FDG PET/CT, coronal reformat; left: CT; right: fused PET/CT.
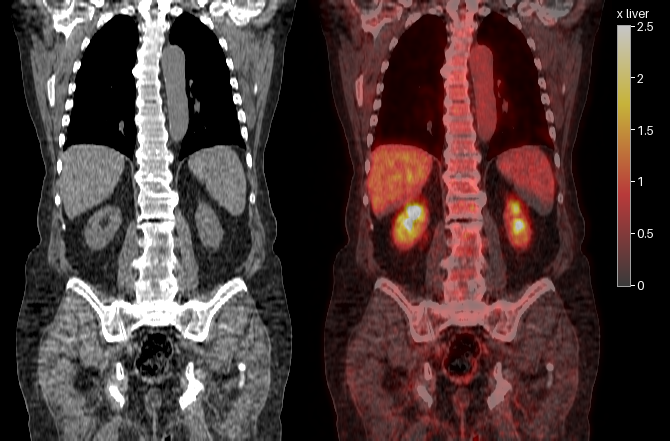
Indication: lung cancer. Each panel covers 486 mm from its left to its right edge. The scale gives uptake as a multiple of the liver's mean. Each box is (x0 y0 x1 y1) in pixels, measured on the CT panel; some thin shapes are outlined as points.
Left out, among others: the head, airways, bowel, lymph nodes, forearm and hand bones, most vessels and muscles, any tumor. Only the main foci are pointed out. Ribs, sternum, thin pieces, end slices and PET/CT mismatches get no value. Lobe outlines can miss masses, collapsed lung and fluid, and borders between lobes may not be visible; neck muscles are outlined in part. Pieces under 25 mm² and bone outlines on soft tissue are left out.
The plane lies in the back part of the trunk.
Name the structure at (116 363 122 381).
Right hip bone.
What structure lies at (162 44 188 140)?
Aorta, mean uptake 0.7 times the liver's.
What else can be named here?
Left ilium: outline 232,278 241,278 244,281 246,290 233,293 225,302 221,303 221,306 211,316 208,331 203,340 192,340 191,337 186,337 189,325 195,321 197,315 197,303 209,303 210,300 214,299 220,288 227,285; mean uptake 0.4 times the liver's
Left hip bone: (179 363 202 409); mean uptake 0.3 times the liver's
Left kidney: (195 203 222 246); mean uptake 1.5 times the liver's
Right ischium: (108 385 124 406)
Right humerus: (43 0 70 15); mean uptake 0.2 times the liver's
Right upper lobe: (78 16 137 74); mean uptake 0.2 times the liver's
Spleen: (188 144 245 215); mean uptake 0.6 times the liver's
Right kidney: (84 206 121 249); mean uptake 1.8 times the liver's
Right iliopsoas: (98 294 109 302)
Right gluteus maximus: (42 341 88 440); mean uptake 0.3 times the liver's
Left ribs: (171 6 181 15) and (201 16 212 27) and (166 22 168 27) and (219 38 226 49) and (226 59 232 68) and (231 78 236 87) and (234 94 240 102) and (238 109 244 121) and (242 128 247 140) and (247 153 251 168) and (250 194 254 202)
Left lower lobe: (179 72 244 159); mean uptake 0.2 times the liver's
Left upper lobe: (169 16 228 77); mean uptake 0.2 times the liver's
Right ilium: outline 70,278 79,278 80,281 83,281 83,284 90,288 96,299 100,303 104,303 105,307 110,307 111,303 115,303 115,315 121,328 121,340 106,340 99,313 85,296 81,296 80,293 76,293 75,290 67,287 67,281; mean uptake 0.5 times the liver's
Right clavicle: (88 0 103 5)
Right ribs: (122 6 134 15) and (97 13 111 27) and (138 25 143 27) and (81 38 88 49) and (73 63 80 71) and (69 84 74 93) and (65 100 72 108) and (62 116 68 124) and (59 134 63 146) and (57 160 61 171) and (55 194 59 205)
Left gluteus maximus: (224 397 252 440) and (245 350 265 393); mean uptake 0.2 times the liver's
Vertebrae (parts of 17 levels): (139 0 150 8) and (157 0 170 5) and (138 6 168 24) and (144 25 163 40) and (140 41 162 55) and (138 53 159 68) and (138 69 159 83) and (138 84 159 102) and (137 100 162 118) and (137 119 166 137) and (136 138 167 159) and (137 156 169 177) and (137 178 172 199) and (140 200 174 218) and (143 222 173 243) and (141 244 175 262) and (138 263 175 284) and (136 285 176 302); mean uptake 0.7 times the liver's
Left iliopsoas: (201 294 211 299)
Left gluteus medius: (217 294 263 359); mean uptake 0.2 times the liver's
Right psoas: (119 225 137 290); mean uptake 0.3 times the liver's
Left psoas: (177 219 197 290); mean uptake 0.2 times the liver's
Left humerus: (231 0 263 18); mean uptake 0.1 times the liver's
Sacrum: (116 300 196 337); mean uptake 0.5 times the liver's
Right gluteus medius: (48 291 95 352); mean uptake 0.2 times the liver's
Right scapula: (53 0 93 40) and (48 75 54 105); mean uptake 0.4 times the liver's
Left scapula: (210 0 249 24); mean uptake 0.3 times the liver's
Left clavicle: (198 0 207 5)
Liver: (61 144 124 218); here 1.1 times the whole liver's mean
Left femur: (239 363 244 374)
Right lower lobe: (64 63 135 159); mean uptake 0.2 times the liver's
Increased uptake in or close to the left kidney lies at (207 206 209 209) and (207 219 214 230); highest among them: peak above 2.5 times the liver's mean, the top of the scale. Increased uptake in or close to the right kidney lies at (95 206 113 230); peak above 2.5 times the liver's mean, the top of the scale.